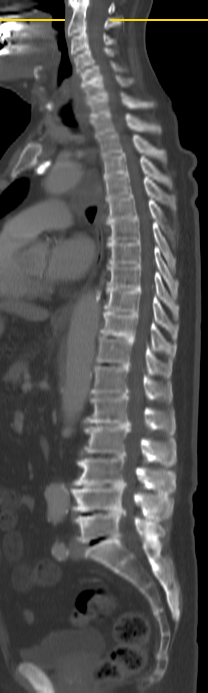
Sagittal CT along the spine; the yellow line, broken over the vertebra, marks the level of the next picture.
The line runs through the body of C2.
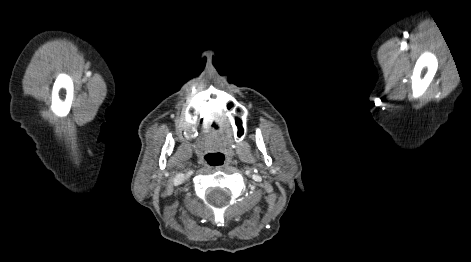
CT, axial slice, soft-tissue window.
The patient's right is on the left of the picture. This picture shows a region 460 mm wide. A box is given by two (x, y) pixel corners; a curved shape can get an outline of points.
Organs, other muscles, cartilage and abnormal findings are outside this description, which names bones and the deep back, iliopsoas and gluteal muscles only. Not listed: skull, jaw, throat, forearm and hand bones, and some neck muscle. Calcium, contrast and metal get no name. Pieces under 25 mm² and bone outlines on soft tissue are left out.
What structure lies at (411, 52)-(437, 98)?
Left humerus.
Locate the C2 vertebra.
At (194, 172)-(242, 197) and (212, 207)-(223, 225).
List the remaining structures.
Right humerus: (52, 73)-(72, 117)